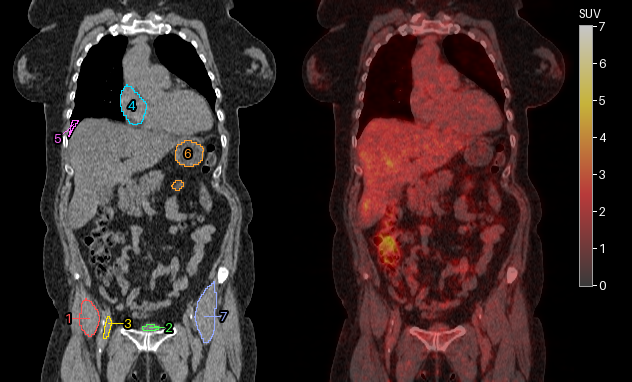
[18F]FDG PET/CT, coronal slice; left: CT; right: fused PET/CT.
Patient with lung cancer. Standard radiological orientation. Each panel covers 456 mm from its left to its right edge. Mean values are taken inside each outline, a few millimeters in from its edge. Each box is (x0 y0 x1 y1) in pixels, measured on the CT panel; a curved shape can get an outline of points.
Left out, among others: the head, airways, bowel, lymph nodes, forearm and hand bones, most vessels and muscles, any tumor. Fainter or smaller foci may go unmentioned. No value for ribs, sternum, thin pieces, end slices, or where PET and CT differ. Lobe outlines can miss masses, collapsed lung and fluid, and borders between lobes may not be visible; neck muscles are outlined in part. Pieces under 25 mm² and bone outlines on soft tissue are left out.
The plane lies in the front part of the trunk.
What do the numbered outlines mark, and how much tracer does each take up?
1: right iliopsoas, SUVmean about 0.9
2: urinary bladder
3: right external iliac or femoral vein
4: right atrium, SUVmean about 1.6
5: right lower lobe
6: stomach, SUVmean about 1.1
7: left iliopsoas, SUVmean about 1.0
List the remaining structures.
Gallbladder: (97 187 111 205); SUVmean about 1.6
Liver: (67 118 186 227); SUVmean about 2.3
Right middle lobe: (70 84 122 121); SUVmean about 0.5
Left upper lobe: (154 36 214 108); SUVmean about 0.5
Right upper lobe: (78 36 127 85); SUVmean about 0.6
Pancreas: (119 170 162 216); SUVmean about 1.6
Myocardium: outline 170,88 186,88 200,95 211,114 212,123 210,126 203,130 189,132 168,123 157,103 164,92; SUVmean about 1.5
Left ventricle: (173 95 208 126); SUVmean about 1.6
Right ventricle: (142 101 188 132); SUVmean about 1.8
Aorta: (123 43 157 98); SUVmean about 1.7
Left external iliac or femoral artery: (187 305 192 317)
Right external iliac or femoral artery: outline 106,309 108,309 108,315 106,316 102,326 101,340 100,342 97,342 96,337 101,316 103,311
Left external iliac or femoral vein: (182 313 190 338)
Portal and splenic vein: (121 154 127 156)
Main pulmonary artery: (150 66 170 89); SUVmean about 1.8
Left pubic bone: (147 326 175 351); SUVmean about 1.7
Left ilium: (217 268 227 282); SUVmean about 1.5
Right pubic bone: (121 326 145 349); SUVmean about 1.8
Left clavicle: (154 15 159 21)
Right clavicle: (123 15 130 21)
Sternum: (126 19 157 33)
Right ribs: (110 24 126 35) and (97 34 102 40) and (85 45 91 51) and (76 58 82 65) and (73 75 78 81) and (70 92 73 100) and (67 110 71 117) and (63 137 66 145) and (65 165 72 173)
Left ribs: (158 22 169 33) and (179 34 183 38) and (191 41 196 48) and (199 54 204 63) and (208 73 213 80) and (215 90 218 96) and (217 110 222 119) and (222 135 225 147) and (214 167 219 175)
Further areas of uptake in the abdomen or pelvis: (95 236 104 246); peak SUV 4.7 in this picture.